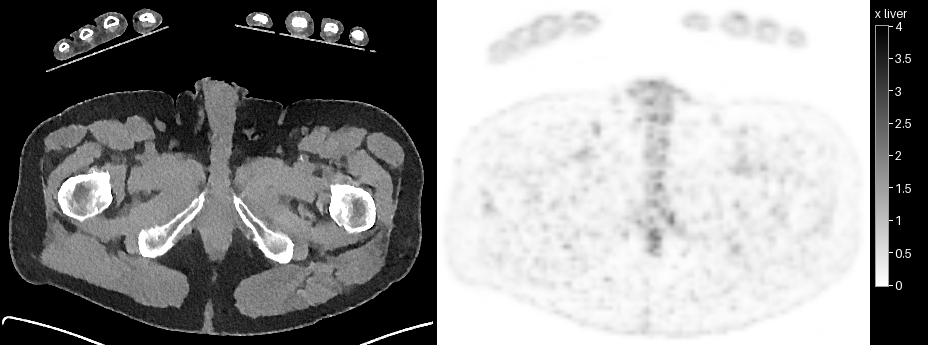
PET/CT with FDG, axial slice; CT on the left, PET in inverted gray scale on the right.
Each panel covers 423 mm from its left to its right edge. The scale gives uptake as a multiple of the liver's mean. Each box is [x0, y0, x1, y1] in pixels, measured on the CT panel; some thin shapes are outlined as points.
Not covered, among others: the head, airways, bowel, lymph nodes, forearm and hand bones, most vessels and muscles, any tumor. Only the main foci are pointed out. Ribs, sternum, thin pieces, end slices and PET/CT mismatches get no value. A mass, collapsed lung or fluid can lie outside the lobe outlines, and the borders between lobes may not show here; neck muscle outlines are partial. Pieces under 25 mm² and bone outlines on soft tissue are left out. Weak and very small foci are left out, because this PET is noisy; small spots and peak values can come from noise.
The slice passes through the pelvis.
The left gluteus maximus is at [238, 242, 384, 315], about 0.2 x liver. Right gluteus maximus, [46, 225, 185, 304], about 0.2 x liver. Left iliopsoas muscle: [320, 173, 339, 187]. Right iliopsoas muscle, [106, 163, 123, 181], about 0.4 x liver. The left ischiopubic ramus and ischium are at outline 233,198 240,199 267,229 291,241 289,261 279,263 264,254 239,215, about 0.3 x liver. Right ischiopubic ramus and ischium outline 199,196 203,199 200,208 175,236 171,246 163,254 144,257 138,244 141,233 168,224: about 0.3 x liver. Left femur [328, 184, 375, 232]: about 0.3 x liver. Right femur [58, 170, 112, 220]: about 0.3 x liver.